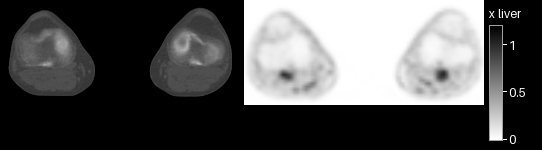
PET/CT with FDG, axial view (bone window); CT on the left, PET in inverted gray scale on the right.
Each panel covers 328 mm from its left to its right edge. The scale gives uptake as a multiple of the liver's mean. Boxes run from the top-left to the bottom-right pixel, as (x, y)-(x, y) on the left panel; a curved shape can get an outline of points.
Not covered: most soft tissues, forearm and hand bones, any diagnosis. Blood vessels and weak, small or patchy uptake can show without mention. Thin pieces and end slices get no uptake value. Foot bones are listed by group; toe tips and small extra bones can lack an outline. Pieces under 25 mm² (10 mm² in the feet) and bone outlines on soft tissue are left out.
Level of the knees.
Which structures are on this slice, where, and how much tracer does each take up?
[{"structure": "left tibia", "location": "(170, 29)-(224, 65)", "uptake": "mean uptake 0.1 times the liver's"}, {"structure": "right tibia", "location": "(17, 29)-(73, 66)", "uptake": "mean uptake 0.1 times the liver's"}]